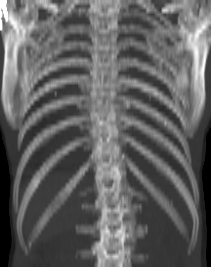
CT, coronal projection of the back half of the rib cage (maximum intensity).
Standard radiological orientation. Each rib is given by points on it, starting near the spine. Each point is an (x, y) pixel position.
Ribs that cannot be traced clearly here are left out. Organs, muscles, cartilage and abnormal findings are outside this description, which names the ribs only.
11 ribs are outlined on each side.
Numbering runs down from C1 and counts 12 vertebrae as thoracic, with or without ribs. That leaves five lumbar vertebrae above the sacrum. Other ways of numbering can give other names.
Left rib 2: (136, 5) (156, 13)
Right rib 3: (77, 12)
Left rib 3: (134, 14) (154, 23)
Right rib 4: (74, 28)
Left rib 4: (133, 28)
Right rib 5: (74, 45)
Left rib 5: (133, 44)
Right rib 6: (74, 60) (54, 67)
Left rib 6: (133, 62) (154, 72)
Right rib 7: (74, 78) (53, 84) (32, 99)
Left rib 7: (132, 82) (153, 93) (174, 108)
Right rib 8: (74, 100) (53, 106) (33, 119)
Left rib 8: (132, 102) (153, 114) (175, 132)
Right rib 9: (75, 120) (54, 129) (35, 143)
Left rib 9: (133, 122) (156, 136) (178, 155)
Right rib 10: (76, 142) (57, 157) (39, 175)
Left rib 10: (135, 145) (158, 163) (182, 189)
Right rib 11: (80, 173) (63, 196) (44, 217)
Left rib 11: (139, 175) (163, 202) (185, 230)